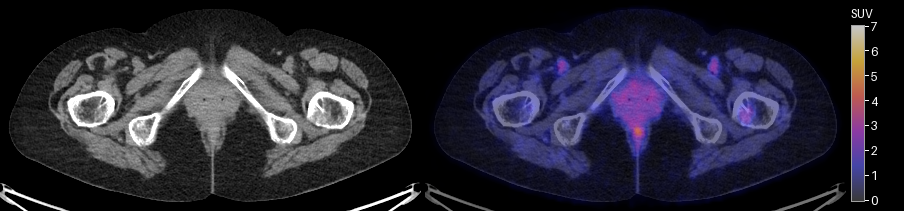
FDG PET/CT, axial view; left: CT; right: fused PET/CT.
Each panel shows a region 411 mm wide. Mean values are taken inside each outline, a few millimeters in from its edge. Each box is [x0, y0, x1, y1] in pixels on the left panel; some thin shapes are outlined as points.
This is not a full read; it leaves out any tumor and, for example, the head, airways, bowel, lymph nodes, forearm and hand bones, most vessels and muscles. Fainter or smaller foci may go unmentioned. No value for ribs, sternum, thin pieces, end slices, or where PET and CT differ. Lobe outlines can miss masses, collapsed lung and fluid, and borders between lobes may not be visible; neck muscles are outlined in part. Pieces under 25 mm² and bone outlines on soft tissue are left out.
Pelvis.
On this slice:
- Left gluteus maximus: [267, 135, 345, 174]; SUVmean 0.8
- Right gluteus maximus: [74, 131, 163, 174]; SUVmean 0.8
- Left iliopsoas: [309, 80, 322, 92]
- Right iliopsoas: [101, 78, 114, 91]
- Left inferior pubic (ischiopubic) ramus and ischium: outline 223,64 242,81 267,113 295,122 296,132 290,142 279,143 272,139 262,115 221,73; SUVmean 0.7
- Right ischium: [129, 113, 160, 145]; SUVmean 0.6
- Right inferior pubic (ischiopubic) ramus and ischium: outline 200,66 203,68 200,76 169,109 166,109 184,81
- Left femur: [308, 91, 353, 128]; SUVmean 1.1
- Right femur: [68, 90, 114, 127]; SUVmean 0.8